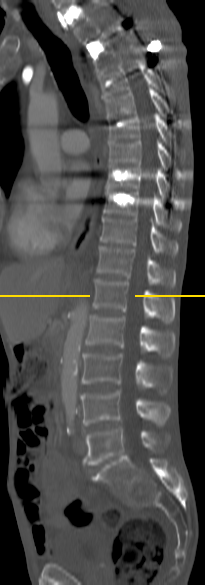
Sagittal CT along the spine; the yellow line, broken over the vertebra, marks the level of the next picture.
The slice is at L1.
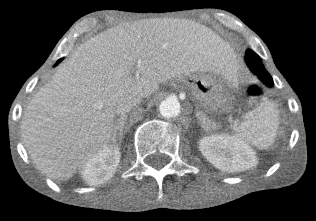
Transverse CT slice, soft-tissue window.
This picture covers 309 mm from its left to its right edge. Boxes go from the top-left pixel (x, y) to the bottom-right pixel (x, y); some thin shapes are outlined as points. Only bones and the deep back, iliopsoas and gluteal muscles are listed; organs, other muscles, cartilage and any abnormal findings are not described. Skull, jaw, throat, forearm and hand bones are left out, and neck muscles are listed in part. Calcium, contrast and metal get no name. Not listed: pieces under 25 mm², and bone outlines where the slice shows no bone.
Anatomy:
L1: (123, 120) to (197, 188)
Left paraspinal muscles: (168, 176) to (229, 207)
Right paraspinal muscles: (103, 181) to (154, 207)
Right ribs: (55, 38) to (65, 59) and (26, 78) to (36, 91) and (12, 106) to (20, 119) and (18, 145) to (26, 162) and (47, 180) to (59, 191) and (77, 188) to (93, 191)
Left ribs: (252, 41) to (268, 59) and (274, 77) to (280, 87) and (289, 100) to (297, 111) and (289, 131) to (297, 148) and (266, 165) to (277, 176) and (225, 178) to (239, 182)